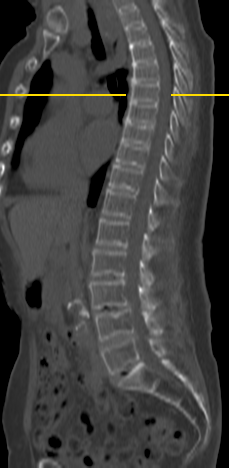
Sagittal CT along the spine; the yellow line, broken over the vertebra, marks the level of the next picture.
The slice is at T7.
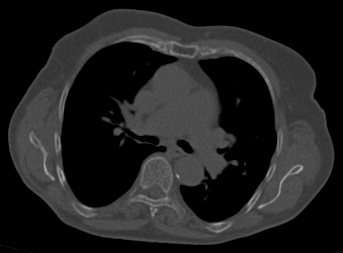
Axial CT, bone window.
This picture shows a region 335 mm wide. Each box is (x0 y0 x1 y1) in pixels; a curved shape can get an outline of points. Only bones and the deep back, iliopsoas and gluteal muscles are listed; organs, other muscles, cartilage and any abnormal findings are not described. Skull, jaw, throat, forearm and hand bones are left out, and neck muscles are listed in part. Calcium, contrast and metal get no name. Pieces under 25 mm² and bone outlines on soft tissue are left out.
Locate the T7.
Outline 152,157 162,157 168,162 171,184 166,195 183,208 185,213 182,216 165,204 150,206 143,201 134,201 124,207 124,202 137,194 154,200 166,196 159,184 145,189 141,186 144,163.
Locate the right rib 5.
At (55 134 60 155).
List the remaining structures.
Left rib 5: (266 165 274 181)
Left rib 7: (204 222 231 232)
Sternum: (166 41 199 57)
Right scapula: (29 132 54 180)
Left paraspinal muscles: (158 210 185 227)
Right rib 6: (57 166 65 187)
Left rib 4: (277 130 282 155)
Left scapula: (259 164 302 207)
Right rib 4: (58 86 68 119)
Right rib 3: (115 36 136 42)
Part of T6: (150 207 157 216)
Right rib 7: (72 203 96 216)
Right paraspinal muscles: (121 205 146 219)
Left rib 6: (246 191 259 212)
Left rib 3: (235 53 274 102)